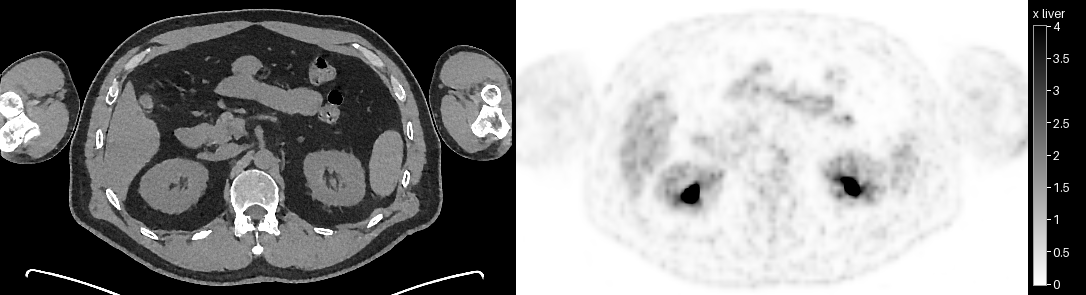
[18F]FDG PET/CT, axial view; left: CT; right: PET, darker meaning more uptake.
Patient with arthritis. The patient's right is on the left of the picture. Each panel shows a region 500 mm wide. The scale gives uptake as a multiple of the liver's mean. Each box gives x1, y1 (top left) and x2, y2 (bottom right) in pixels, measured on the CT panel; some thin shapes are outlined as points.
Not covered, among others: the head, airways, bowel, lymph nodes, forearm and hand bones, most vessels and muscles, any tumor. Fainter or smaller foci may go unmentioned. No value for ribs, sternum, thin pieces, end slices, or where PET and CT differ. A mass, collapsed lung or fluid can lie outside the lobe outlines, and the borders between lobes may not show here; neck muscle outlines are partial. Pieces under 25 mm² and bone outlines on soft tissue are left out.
Abdominal level.
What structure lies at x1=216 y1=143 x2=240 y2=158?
IVC, about 0.6 x liver.
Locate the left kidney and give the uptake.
At x1=304 y1=151 x2=366 y2=205; about 1.6 x liver.
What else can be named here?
Right paraspinal muscles: x1=166 y1=229 x2=250 y2=267; about 0.2 x liver
Right kidney: x1=138 y1=159 x2=208 y2=213; about 2.0 x liver
Left paraspinal muscles: x1=266 y1=223 x2=356 y2=265; about 0.2 x liver
Right ribs: x1=106 y1=88 x2=117 y2=103 and x1=97 y1=129 x2=102 y2=147 and x1=106 y1=189 x2=119 y2=208 and x1=141 y1=228 x2=157 y2=239 and x1=192 y1=230 x2=211 y2=239
Aorta: x1=253 y1=150 x2=274 y2=169; about 0.9 x liver
Liver: x1=104 y1=82 x2=158 y2=198; mean uptake on this slice 1.0 times the whole liver's mean
Left ribs: x1=395 y1=86 x2=404 y2=99 and x1=408 y1=121 x2=411 y2=139 and x1=403 y1=171 x2=408 y2=187 and x1=368 y1=214 x2=382 y2=227 and x1=314 y1=228 x2=333 y2=234
Pancreas: x1=201 y1=113 x2=243 y2=144; about 0.5 x liver
Vertebrae (parts of two levels): x1=230 y1=170 x2=280 y2=236 and x1=259 y1=222 x2=271 y2=231 and x1=241 y1=223 x2=252 y2=231 and x1=253 y1=245 x2=263 y2=253; about 0.6 x liver
Spleen: x1=370 y1=131 x2=403 y2=195; about 0.8 x liver
Right humerus: x1=27 y1=134 x2=36 y2=141
On PET there is increased uptake at x1=316 y1=172 x2=352 y2=198, in or next to the left kidney (peak above the display maximum of 4 x liver). On PET there is increased uptake at x1=158 y1=181 x2=185 y2=205, in or next to the right kidney (peak above the display maximum of 4 x liver).